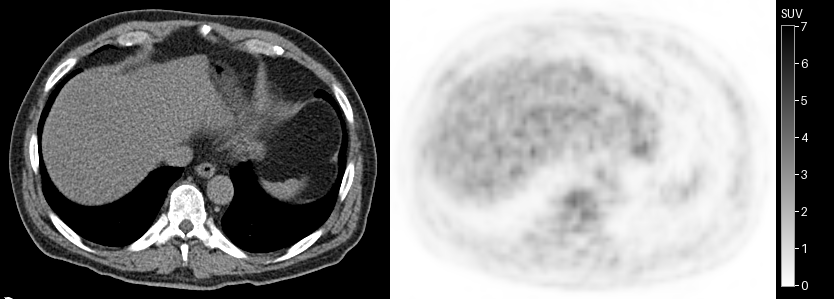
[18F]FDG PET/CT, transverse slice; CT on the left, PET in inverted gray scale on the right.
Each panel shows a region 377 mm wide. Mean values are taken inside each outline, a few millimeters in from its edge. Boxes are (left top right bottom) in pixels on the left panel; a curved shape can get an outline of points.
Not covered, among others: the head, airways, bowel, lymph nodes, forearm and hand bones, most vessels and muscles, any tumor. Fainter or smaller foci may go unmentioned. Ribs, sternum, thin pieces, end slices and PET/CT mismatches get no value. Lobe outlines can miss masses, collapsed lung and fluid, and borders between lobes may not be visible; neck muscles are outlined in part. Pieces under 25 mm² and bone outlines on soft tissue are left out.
Level of the lung bases and upper abdomen.
[{"structure": "liver", "location": "(43 55 222 203)", "uptake": "SUVmean about 2.0"}, {"structure": "left lower lobe", "location": "outline 341,119 346,136 345,166 328,217 305,237 272,251 247,251 232,241 221,224 235,195 230,170 239,167 241,162 251,162 256,168 257,181 273,199 287,205 316,201 326,195 337,180 338,155 343,141 and (315 90 339 114)", "uptake": "SUVmean about 0.4, well below the liver"}, {"structure": "right lower lobe", "location": "outline 40,158 55,189 69,201 86,207 100,207 123,198 158,168 180,168 182,172 166,188 165,197 146,231 129,243 110,246 73,231 50,206 44,195 and (38 70 79 138)", "uptake": "SUVmean about 0.4, well below the liver"}, {"structure": "spleen", "location": "(266 179 303 198)"}, {"structure": "stomach", "location": "outline 212,61 220,62 231,70 232,87 240,90 245,114 233,109 230,93 213,80 210,72"}, {"structure": "aorta", "location": "(207 175 234 204)", "uptake": "SUVmean about 1.3, below the liver"}, {"structure": "inferior vena cava", "location": "(163 145 192 166)", "uptake": "SUVmean about 1.1, below the liver"}, {"structure": "left deep back muscles", "location": "(189 244 236 274)", "uptake": "SUVmean about 1.1"}, {"structure": "right deep back muscles", "location": "(132 242 179 269)", "uptake": "SUVmean about 1.0"}, {"structure": "vertebrae (parts of two levels)", "location": "(158 185 212 246) and (181 244 186 258)", "uptake": "SUVmean about 2.6"}, {"structure": "right ribs", "location": "(44 61 71 91) and (30 136 39 172) and outline 52,215 76,236 79,236 83,246 92,251 81,248 67,238 56,228 and outline 163,217 166,218 166,223 154,241 143,248 133,248 133,244"}, {"structure": "left ribs", "location": "(335 87 353 121) and (340 165 353 200) and outline 211,227 243,255 232,255 217,246 and outline 317,232 319,232 319,235 316,240 302,251 283,260 273,261 285,255 294,245 307,236"}]